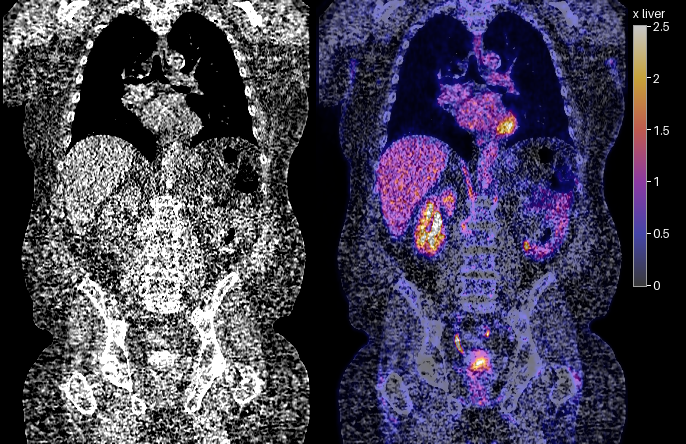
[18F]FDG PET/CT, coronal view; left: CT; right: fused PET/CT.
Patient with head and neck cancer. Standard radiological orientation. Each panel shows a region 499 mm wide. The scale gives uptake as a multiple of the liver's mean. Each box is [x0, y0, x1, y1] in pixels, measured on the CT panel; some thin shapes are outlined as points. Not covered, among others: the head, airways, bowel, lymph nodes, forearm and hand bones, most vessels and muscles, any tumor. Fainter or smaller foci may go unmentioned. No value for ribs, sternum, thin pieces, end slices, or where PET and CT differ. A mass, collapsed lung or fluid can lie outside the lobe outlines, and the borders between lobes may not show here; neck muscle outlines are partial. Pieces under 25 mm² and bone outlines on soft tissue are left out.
The plane lies in the middle of the trunk.
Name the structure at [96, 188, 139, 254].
Right kidney, about 1.8 x liver.
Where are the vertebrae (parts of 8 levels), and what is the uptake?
Outline 137,0 149,0 157,9 164,9 166,0 182,0 175,3 172,8 166,6 167,12 161,12 160,14 149,14 151,10 146,3 and [151, 15, 169, 30] and [157, 32, 164, 34] and [161, 196, 168, 198] and [151, 204, 178, 223] and [149, 227, 178, 247] and [146, 254, 178, 272] and [144, 277, 179, 296]; about 0.5 x liver.
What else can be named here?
Left psoas muscle: [181, 224, 210, 301]; about 0.2 x liver
Left gluteus minimus: [219, 333, 234, 361]
Left adrenal: [184, 189, 191, 197]
Stomach with its contents: [186, 155, 200, 168]
Right ischiopubic ramus and ischium: [130, 394, 144, 414]; about 0.3 x liver
Right gluteus medius: [68, 295, 93, 373]; about 0.2 x liver
Right iliac bone and acetabulum: outline 85,275 91,281 94,281 103,292 104,305 108,314 117,321 123,321 125,324 123,346 128,359 131,390 113,383 110,380 111,369 104,367 101,362 106,343 107,327 89,297 84,292 76,289; about 0.3 x liver
Left kidney: [212, 223, 225, 247] and [208, 211, 224, 220]
Left iliac bone, acetabulum and ischium: outline 231,273 237,273 238,279 221,299 217,310 213,314 212,322 215,339 220,349 221,357 224,359 224,365 220,374 211,382 201,397 198,408 192,414 186,414 184,402 193,392 196,383 197,362 202,348 202,338 195,326 195,318 198,311 205,311 210,302 208,297 212,296 213,290 222,278; about 0.2 x liver
Upper lobe of the right lung: [79, 16, 153, 100]; about 0.2 x liver
Right adrenal: [133, 164, 140, 175]
Heart muscle: [184, 114, 201, 134]; about 2.2 x liver
Portal or splenic vein: [197, 182, 215, 192]
Left scapula: [233, 0, 261, 27]; about 0.3 x liver
Left gluteus maximus: [243, 422, 253, 437]
Right gluteus minimus: outline 94,314 100,318 104,325 105,342 100,357 95,364 80,371 80,368 90,358 92,351; about 0.2 x liver
Pancreas: [201, 196, 210, 203]
Right psoas muscle: [119, 221, 145, 304]; about 0.2 x liver
Left gluteus medius: [221, 284, 256, 362]; about 0.2 x liver
Right ribs: [119, 1, 137, 12] and [96, 25, 105, 31] and [87, 41, 92, 49] and [80, 56, 86, 65] and [76, 75, 81, 83] and [73, 92, 79, 102] and [68, 111, 73, 121] and [65, 136, 70, 146] and [57, 161, 62, 169] and [58, 186, 61, 192] and [60, 210, 62, 216]
Right iliopsoas muscle: [103, 290, 122, 317]; about 0.2 x liver
Aorta: [160, 142, 181, 189] and [168, 54, 182, 69]; about 0.8 x liver
Lower lobe of the left lung: [186, 86, 256, 148]; about 0.2 x liver
Sacrum: [143, 300, 179, 313]; about 0.4 x liver
Middle lobe of the right lung: [77, 95, 127, 113]; about 0.2 x liver
Left atrium: [141, 97, 181, 126]; about 0.9 x liver
Pulmonary artery: [127, 86, 152, 102] and [174, 73, 195, 85]; about 0.8 x liver
Right femur: [65, 371, 95, 415] and [101, 362, 116, 379]; about 0.2 x liver
Liver: [65, 136, 132, 235]; here 1.0 times the whole liver's mean
Bladder: [159, 359, 171, 364]
Upper lobe of the left lung: [166, 13, 240, 107]; about 0.2 x liver
Lower lobe of the right lung: [66, 107, 154, 162]; about 0.2 x liver
Left femur: [233, 366, 260, 403]; about 0.2 x liver
Left ribs: [184, 0, 190, 2] and [172, 12, 176, 17] and [210, 18, 220, 25] and [227, 35, 233, 43] and [233, 50, 239, 59] and [239, 69, 245, 77] and [245, 86, 249, 96] and [248, 106, 254, 115] and [252, 127, 257, 138] and [261, 154, 265, 162] and [262, 183, 265, 192] and [258, 211, 260, 216]
Right scapula: [57, 0, 88, 22]; about 0.3 x liver
On PET there is increased uptake at [209, 243, 211, 248], in or next to the left kidney (peak above the display maximum of 2.5 x liver). On PET there is increased uptake at [102, 211, 125, 248], [110, 204, 115, 219] and [122, 234, 127, 238], in or next to the right kidney (highest among them: peak above the display maximum of 2.5 x liver).
There is also increased uptake at [139, 336, 145, 351] (peak above the display maximum of 2.5 x liver), outside the named organs.